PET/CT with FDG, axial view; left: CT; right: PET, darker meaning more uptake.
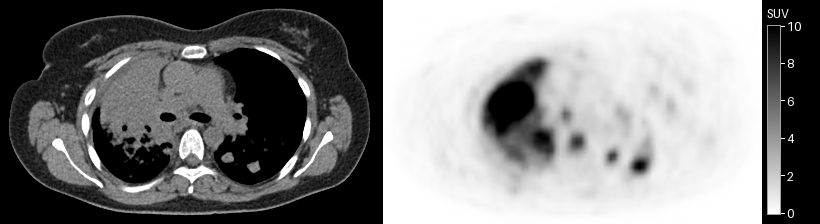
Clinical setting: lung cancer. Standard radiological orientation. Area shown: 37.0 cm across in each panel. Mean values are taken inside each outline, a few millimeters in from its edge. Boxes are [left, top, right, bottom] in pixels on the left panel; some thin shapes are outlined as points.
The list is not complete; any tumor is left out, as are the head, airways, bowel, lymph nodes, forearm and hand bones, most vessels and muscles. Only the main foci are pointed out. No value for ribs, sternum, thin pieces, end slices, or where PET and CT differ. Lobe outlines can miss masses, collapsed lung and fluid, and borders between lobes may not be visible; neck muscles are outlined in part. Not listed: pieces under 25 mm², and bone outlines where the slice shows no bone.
Thoracic level.
The left lower lobe is at [215, 129, 301, 184], SUVmean 1.0. Right lower lobe: outline 94,120 102,150 114,155 119,165 136,171 127,174 131,179 135,180 138,174 148,170 161,170 145,181 137,182 125,181 112,173 95,148. Left upper lobe [217, 49, 305, 134]: SUVmean 0.9. Aorta, [165, 61, 194, 88] and [203, 126, 224, 147], SUVmean 1.5. Pulmonary artery outline 206,68 214,69 219,75 222,100 231,117 244,125 242,130 223,128 201,102 179,110 166,110 168,101 192,90 200,72: SUVmean 1.3. Left deep back muscles [195, 177, 224, 194]: SUVmean 1.3. Right deep back muscles [160, 175, 188, 193]: SUVmean 1.0. The left scapula is at [296, 132, 332, 174]. Right scapula: [53, 139, 101, 185]. The sternum is at [183, 46, 205, 57]. Vertebra, [180, 131, 204, 159] and [174, 165, 216, 181], no mean, as the focus overlaps it. Right ribs: [105, 58, 128, 77] and [85, 89, 94, 105] and [83, 115, 88, 134] and [89, 146, 100, 170] and [128, 179, 161, 190]. Left ribs at [256, 46, 281, 60] and [299, 78, 308, 96] and [303, 120, 310, 140] and [277, 157, 296, 179].
Increased uptake in the chest, right of the midline, next to the right lower lobe covers [96, 56, 174, 171] (peak above SUV 10, the top of the scale). Focal uptake in the left lung field, in or next to the left lower lobe, at [245, 141, 268, 175]: peak above SUV 10, the top of the scale. A focus of increased uptake lies in the spine, at [185, 131, 201, 152]; peak SUV 8.3 in this picture. There is a focus of increased uptake in the left lung field, in or next to the left lower lobe (peak SUV 7.6 in this picture), at [222, 148, 235, 165]. Focal uptake in the chest, near the midline, next to the pulmonary artery, at [175, 109, 189, 125]: peak SUV 6.0 in this picture.